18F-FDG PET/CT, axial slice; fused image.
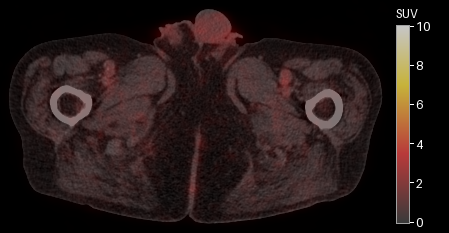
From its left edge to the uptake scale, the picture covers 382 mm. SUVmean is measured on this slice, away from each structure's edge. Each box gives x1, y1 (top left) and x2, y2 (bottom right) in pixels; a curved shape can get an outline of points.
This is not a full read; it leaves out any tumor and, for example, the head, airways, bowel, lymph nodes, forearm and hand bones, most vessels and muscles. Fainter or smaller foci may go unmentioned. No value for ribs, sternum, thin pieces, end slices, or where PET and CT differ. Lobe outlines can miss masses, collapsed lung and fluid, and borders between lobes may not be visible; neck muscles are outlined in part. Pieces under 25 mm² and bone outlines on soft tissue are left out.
Level of the upper thighs, below the pelvic bones.
Outlined structures:
- Left gluteus maximus: x1=228 y1=148 x2=331 y2=208; SUVmean 0.5
- Right gluteus maximus: x1=59 y1=145 x2=152 y2=205; SUVmean 0.5
- Left femur: x1=305 y1=89 x2=342 y2=129; SUVmean 0.6
- Right femur: x1=50 y1=85 x2=91 y2=126; SUVmean 0.6